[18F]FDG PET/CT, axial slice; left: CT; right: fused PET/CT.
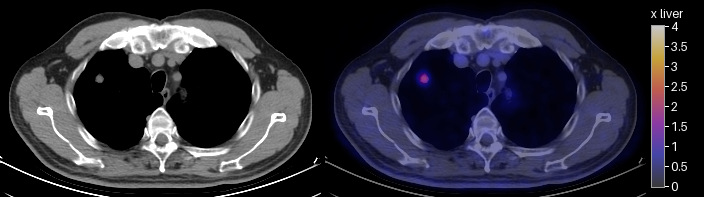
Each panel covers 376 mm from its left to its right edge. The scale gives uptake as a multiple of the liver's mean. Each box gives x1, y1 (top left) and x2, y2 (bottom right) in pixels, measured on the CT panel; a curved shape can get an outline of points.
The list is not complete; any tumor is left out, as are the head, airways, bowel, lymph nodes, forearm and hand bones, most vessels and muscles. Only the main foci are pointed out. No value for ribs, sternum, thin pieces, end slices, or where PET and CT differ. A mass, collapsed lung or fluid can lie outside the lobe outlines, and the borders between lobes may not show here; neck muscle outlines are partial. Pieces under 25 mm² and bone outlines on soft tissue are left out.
The slice passes through the chest.
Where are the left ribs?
At x1=196 y1=31 x2=214 y2=47 and x1=234 y1=54 x2=247 y2=70 and x1=252 y1=83 x2=259 y2=101 and x1=238 y1=115 x2=251 y2=137 and x1=174 y1=128 x2=178 y2=137 and x1=187 y1=147 x2=226 y2=155.
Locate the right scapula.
Outline 39,107 49,107 56,130 84,156 99,159 102,165 97,162 77,163 75,161 78,156 76,152 57,134 51,119 45,114 38,113.
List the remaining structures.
Left deep back muscles: x1=167 y1=151 x2=191 y2=169; mean uptake 0.4 times the liver's
Sternum: x1=135 y1=24 x2=183 y2=44
Right clavicle: x1=129 y1=38 x2=146 y2=52
Right ribs: x1=100 y1=33 x2=124 y2=49 and x1=72 y1=63 x2=85 y2=79 and x1=67 y1=95 x2=75 y2=113 and x1=144 y1=128 x2=147 y2=138 and x1=80 y1=129 x2=97 y2=148
Left scapula: outline 274,113 284,114 285,119 275,121 270,126 263,140 239,160 240,167 230,165 221,170 222,162 238,158 263,137
Left clavicle: x1=173 y1=39 x2=189 y2=52
Left upper lobe: x1=167 y1=47 x2=251 y2=146; mean uptake 0.2 times the liver's
Vertebrae (parts of two levels): x1=149 y1=108 x2=171 y2=125 and outline 169,124 171,140 177,147 166,157 164,170 161,171 158,157 143,147 150,141 150,126 157,128
Right upper lobe: x1=75 y1=50 x2=162 y2=149; mean uptake 0.2 times the liver's
Right deep back muscles: x1=131 y1=152 x2=157 y2=169; mean uptake 0.3 times the liver's
There is a focus of increased uptake in the right lung field, in or next to the right upper lobe (peak uptake 1.9 times the liver's mean), at x1=94 y1=74 x2=102 y2=82.